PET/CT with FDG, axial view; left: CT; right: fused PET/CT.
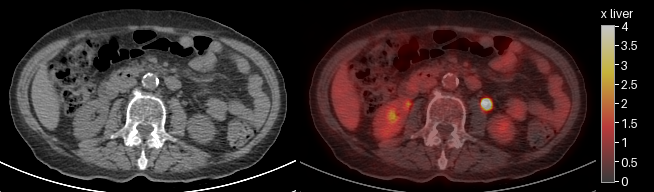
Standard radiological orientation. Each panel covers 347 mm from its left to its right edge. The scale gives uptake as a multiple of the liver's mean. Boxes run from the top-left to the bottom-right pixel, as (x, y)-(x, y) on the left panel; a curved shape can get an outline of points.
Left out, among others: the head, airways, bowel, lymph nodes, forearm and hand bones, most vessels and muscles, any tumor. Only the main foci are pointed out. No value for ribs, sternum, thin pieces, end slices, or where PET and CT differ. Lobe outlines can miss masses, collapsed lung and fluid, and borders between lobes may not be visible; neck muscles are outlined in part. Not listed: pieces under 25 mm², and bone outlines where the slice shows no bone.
Abdominal level.
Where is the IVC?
At (120, 78)-(136, 91).
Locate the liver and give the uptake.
At (31, 64)-(59, 130); here 1.0 times the whole liver's mean.
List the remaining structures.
Left kidney: (187, 114)-(214, 142); about 1.1 x liver
Left paraspinal muscles: (150, 144)-(200, 171); about 0.4 x liver
Aorta: (142, 73)-(158, 89); about 0.8 x liver
Left psoas muscle: (169, 100)-(184, 135); about 0.3 x liver
Right kidney: (73, 100)-(108, 137); about 1.3 x liver
Right psoas muscle: (106, 102)-(119, 132); about 0.4 x liver
Vertebrae (parts of two levels): (111, 92)-(175, 146) and (130, 137)-(140, 144) and (148, 139)-(157, 146) and (138, 152)-(146, 168); about 0.6 x liver
Right paraspinal muscles: (82, 142)-(136, 168); about 0.4 x liver
Increased uptake in or close to the right kidney lies at (89, 112)-(96, 120); up to 2.5 x liver.
There is increased uptake at (181, 98)-(192, 110) (peak above the display maximum of 4 x liver).